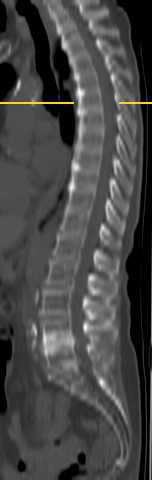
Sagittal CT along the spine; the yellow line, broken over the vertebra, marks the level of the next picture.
The line crosses the T6 vertebral body.
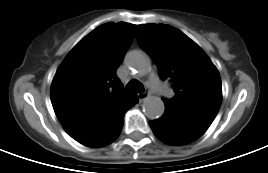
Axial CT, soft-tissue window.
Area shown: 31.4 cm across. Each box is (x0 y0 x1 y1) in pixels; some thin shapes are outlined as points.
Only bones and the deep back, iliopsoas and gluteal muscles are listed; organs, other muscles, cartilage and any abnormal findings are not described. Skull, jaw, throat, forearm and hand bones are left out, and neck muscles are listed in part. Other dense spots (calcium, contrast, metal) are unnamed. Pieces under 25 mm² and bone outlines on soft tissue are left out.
| Structure | Location |
|---|---|
| T6 vertebra | (125 110 147 133) and (114 138 150 150) |
| left 3rd rib | (184 31 199 44) |
| left 4th rib | (212 58 220 70) |
| left 5th rib | (222 82 227 98) |
| left 6th rib | (202 115 220 140) |
| right 3rd rib | (73 30 88 46) |
| right 4th rib | (48 70 54 83) |
| right 5th rib | (46 99 55 120) |
| right 6th rib | (62 132 88 151) |
| sternum | (126 13 147 23) |
| left scapula | (214 90 246 136) |
| right scapula | outline 25,93 29,93 32,96 34,106 41,114 43,122 56,136 57,140 54,139 43,126 35,109 24,98 |
| left deep back muscles | (140 146 163 157) |
| right deep back muscles | (113 147 132 157) |